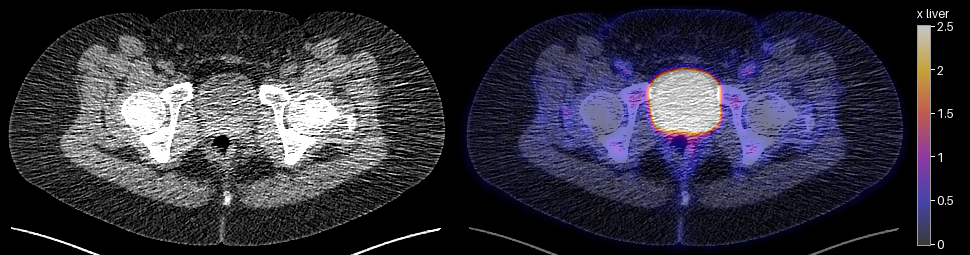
18F-FDG PET/CT, axial slice; left: CT; right: fused PET/CT.
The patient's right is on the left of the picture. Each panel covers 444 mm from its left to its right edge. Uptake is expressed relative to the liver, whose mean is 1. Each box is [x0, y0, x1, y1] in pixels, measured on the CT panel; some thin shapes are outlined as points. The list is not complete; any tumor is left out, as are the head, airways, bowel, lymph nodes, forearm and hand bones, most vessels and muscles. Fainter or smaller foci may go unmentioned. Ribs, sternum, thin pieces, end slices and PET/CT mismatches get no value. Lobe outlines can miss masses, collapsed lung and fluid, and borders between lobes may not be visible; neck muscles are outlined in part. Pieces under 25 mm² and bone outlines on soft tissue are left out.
Pelvic level.
On this slice:
- Urinary bladder: [195, 73, 256, 114]; peak above 2.5 times the liver's mean, the top of the scale
- Left femoral artery: [288, 62, 297, 72]
- Right femoral artery: [156, 59, 164, 67]
- Left femoral vein: [281, 65, 289, 76]
- Right femoral vein: [164, 62, 173, 73]
- Left gluteus maximus: outline 371,133 380,136 383,145 380,155 366,169 346,180 310,197 278,206 254,207 245,200 244,191 248,185 334,161 357,148; mean uptake 0.2 times the liver's
- Right gluteus maximus: outline 79,128 84,128 94,148 117,161 200,185 206,195 198,204 182,206 148,197 99,177 68,155 68,141; mean uptake 0.2 times the liver's
- Right gluteus medius: [79, 88, 106, 143]; mean uptake 0.3 times the liver's
- Right gluteus minimus: [105, 108, 110, 126]
- Left iliopsoas: [299, 62, 334, 95]; mean uptake 0.2 times the liver's
- Right iliopsoas: [130, 59, 155, 81]; mean uptake 0.2 times the liver's
- Left acetabulum, superior pubic ramus and ischium: outline 262,84 273,85 289,94 289,103 283,108 284,126 306,131 315,139 300,160 293,164 285,163 284,144 273,110 264,103; mean uptake 0.6 times the liver's
- Right acetabulum, superior pubic ramus and ischium: outline 181,82 191,84 189,100 178,110 169,158 166,163 159,163 153,160 150,150 139,137 170,121 170,107 159,94; mean uptake 0.6 times the liver's
- Coccyx or lowest sacrum: [224, 194, 229, 204]
- Left femur: [288, 93, 356, 135]; mean uptake 0.2 times the liver's
- Right femur: [119, 91, 164, 134]; mean uptake 0.2 times the liver's
On PET there is increased uptake at [191, 69, 261, 132], in or next to the urinary bladder (peak above 2.5 times the liver's mean, the top of the scale). The bladder's area of uptake on PET is larger than its outline on the CT.